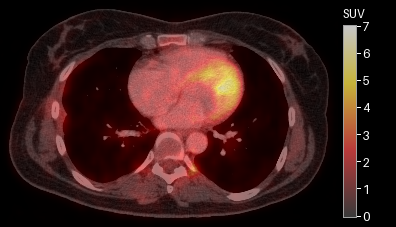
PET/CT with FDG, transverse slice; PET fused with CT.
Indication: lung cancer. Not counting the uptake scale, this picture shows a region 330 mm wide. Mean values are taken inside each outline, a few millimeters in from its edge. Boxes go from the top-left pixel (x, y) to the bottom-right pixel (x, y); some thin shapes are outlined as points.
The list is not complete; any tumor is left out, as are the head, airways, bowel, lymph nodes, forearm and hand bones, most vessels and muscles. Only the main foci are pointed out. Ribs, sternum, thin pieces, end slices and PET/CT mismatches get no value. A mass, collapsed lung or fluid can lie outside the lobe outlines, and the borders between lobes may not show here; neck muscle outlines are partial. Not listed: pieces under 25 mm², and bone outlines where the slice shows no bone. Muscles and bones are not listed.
Thoracic level.
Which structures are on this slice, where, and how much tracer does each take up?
Left lower lobe, (194, 93) to (287, 190), SUVmean about 0.7. Right lower lobe (63, 110) to (158, 181): SUVmean about 0.7. The right middle lobe is at (63, 48) to (139, 113), SUVmean about 0.5. The left upper lobe is at (233, 47) to (282, 112), SUVmean about 0.4. Myocardium, outline (220, 59) (228, 59) (241, 67) (245, 89) (238, 107) (227, 117) (217, 120) (213, 114) (225, 107) (236, 92) (236, 76) (232, 70) (220, 67) (199, 83) (186, 87) (182, 93) (180, 87) (189, 74), SUVmean about 3.7. The left atrium is at (159, 98) to (210, 126), SUVmean about 2.1. Right atrium (126, 65) to (176, 115): SUVmean about 1.8. Left ventricle, (183, 68) to (236, 115), SUVmean about 3.4. Right ventricle, (153, 45) to (225, 87), SUVmean about 1.8. The aorta is at (186, 131) to (207, 153), SUVmean about 2.1.